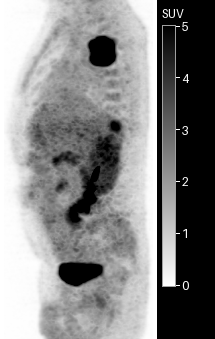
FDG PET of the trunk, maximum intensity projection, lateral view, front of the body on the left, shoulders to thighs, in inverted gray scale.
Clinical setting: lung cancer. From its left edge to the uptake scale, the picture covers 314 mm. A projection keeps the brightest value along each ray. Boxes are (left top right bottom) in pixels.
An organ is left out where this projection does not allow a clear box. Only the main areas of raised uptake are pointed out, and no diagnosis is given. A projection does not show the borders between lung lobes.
Liver, (22 84 125 198), projected value about SUV 2.7. Urinary bladder, (55 260 102 287), peak over SUV 5, where the scale ends. Kidney region, (74 130 122 206), peak over SUV 5, where the scale ends.
Increased uptake at the level of the chest covers (86 35 116 67) (peak over SUV 5, where the scale ends).
Further areas of uptake project over the abdomen or pelvis at (65 187 94 225), (51 151 76 164), (109 119 120 134) and (56 182 63 191); brightest of these: peak over SUV 5, where the scale ends.